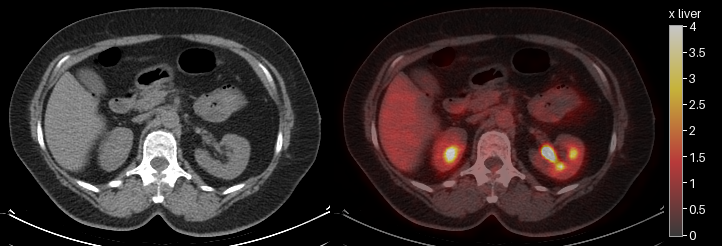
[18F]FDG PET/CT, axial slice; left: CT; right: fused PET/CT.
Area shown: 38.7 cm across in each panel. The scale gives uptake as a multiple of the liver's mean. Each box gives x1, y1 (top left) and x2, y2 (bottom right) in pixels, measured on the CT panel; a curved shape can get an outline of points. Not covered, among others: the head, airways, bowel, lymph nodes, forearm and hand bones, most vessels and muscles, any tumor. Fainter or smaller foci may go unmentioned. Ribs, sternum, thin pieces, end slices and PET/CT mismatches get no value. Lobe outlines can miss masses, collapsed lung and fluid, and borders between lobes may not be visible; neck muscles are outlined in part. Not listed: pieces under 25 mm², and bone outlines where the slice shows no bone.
Abdomen.
Gallbladder: x1=78 y1=69 x2=102 y2=90. Left kidney, x1=194 y1=134 x2=249 y2=179, mean uptake 1.4 times the liver's. The right kidney is at x1=98 y1=128 x2=133 y2=170, mean uptake 2.2 times the liver's. Liver x1=44 y1=71 x2=103 y2=170: mean uptake on this slice 1.0 times the whole liver's mean. The pancreas is at x1=134 y1=85 x2=162 y2=110, mean uptake 0.6 times the liver's. Stomach x1=176 y1=47 x2=219 y2=76 and x1=135 y1=64 x2=173 y2=88: mean uptake 0.1 times the liver's. Aorta x1=161 y1=110 x2=179 y2=127: mean uptake 0.8 times the liver's. Inferior vena cava: x1=134 y1=114 x2=147 y2=120. The left deep back muscles are at x1=166 y1=181 x2=213 y2=218, mean uptake 0.3 times the liver's. Right deep back muscles x1=101 y1=180 x2=151 y2=213: mean uptake 0.3 times the liver's. The vertebrae (parts of two levels) are at outline 158,131 173,138 177,165 189,178 180,175 171,185 170,176 163,172 170,164 164,156 154,156 149,161 154,171 147,176 145,184 138,173 127,174 142,162 146,138 and x1=148 y1=176 x2=153 y2=181 and x1=164 y1=176 x2=169 y2=181 and x1=153 y1=194 x2=162 y2=202, mean uptake 0.6 times the liver's. The right ribs are at x1=38 y1=123 x2=43 y2=148 and x1=78 y1=181 x2=98 y2=191 and x1=109 y1=181 x2=120 y2=186. Left ribs: x1=276 y1=134 x2=281 y2=151 and x1=223 y1=184 x2=243 y2=193 and x1=201 y1=186 x2=212 y2=190.
Increased uptake in or close to the left kidney lies at x1=207 y1=145 x2=230 y2=170 and x1=235 y1=148 x2=243 y2=158; highest among them: peak over 4 x liver, where the scale ends. Increased uptake in or close to the right kidney lies at x1=109 y1=146 x2=124 y2=162; peak over 4 x liver, where the scale ends.